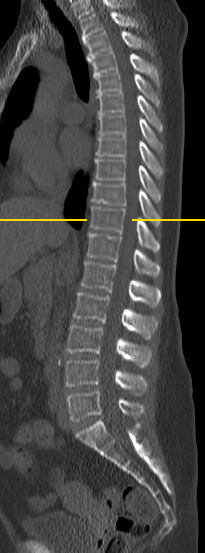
The yellow line on this side view shows where the following axial slice lies.
The slice is at T11.
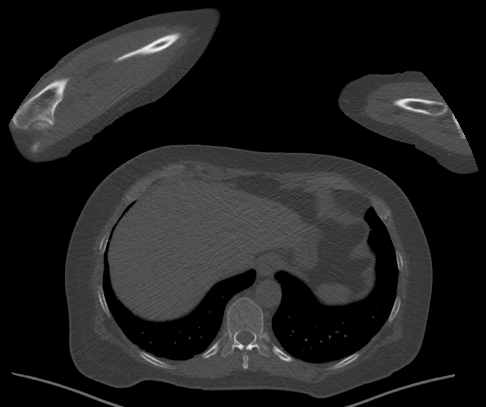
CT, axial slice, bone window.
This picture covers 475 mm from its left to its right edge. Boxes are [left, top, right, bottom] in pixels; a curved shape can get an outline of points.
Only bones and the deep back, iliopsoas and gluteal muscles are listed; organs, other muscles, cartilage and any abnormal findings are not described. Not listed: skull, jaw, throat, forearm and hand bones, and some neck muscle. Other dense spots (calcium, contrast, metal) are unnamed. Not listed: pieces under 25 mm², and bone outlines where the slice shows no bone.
Part of T10 at [242, 356, 248, 367]. T11 vertebra: [221, 298, 269, 357]. The left 7th rib is at [379, 211, 389, 221]. Left 8th rib: [396, 251, 402, 267]. Left 9th rib: [390, 296, 400, 320]. The left 10th rib is at [332, 353, 358, 367]. Left 11th rib at [272, 346, 292, 361] and [264, 333, 268, 341]. Right 8th rib at [99, 234, 108, 252]. Right 9th rib: [98, 285, 108, 313]. The right 10th rib is at [139, 351, 169, 367]. Right 11th rib at [202, 343, 219, 358]. The right humerus is at [33, 122, 49, 129] and [33, 142, 38, 150]. Left deep back muscles at [250, 353, 301, 375]. The right deep back muscles are at [193, 353, 241, 374].